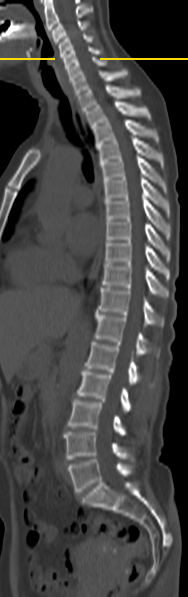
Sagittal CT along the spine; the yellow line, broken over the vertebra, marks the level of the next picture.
Level: C5.
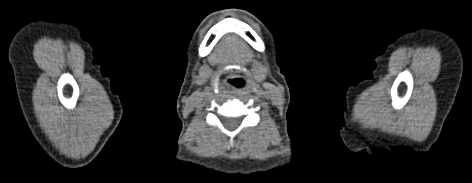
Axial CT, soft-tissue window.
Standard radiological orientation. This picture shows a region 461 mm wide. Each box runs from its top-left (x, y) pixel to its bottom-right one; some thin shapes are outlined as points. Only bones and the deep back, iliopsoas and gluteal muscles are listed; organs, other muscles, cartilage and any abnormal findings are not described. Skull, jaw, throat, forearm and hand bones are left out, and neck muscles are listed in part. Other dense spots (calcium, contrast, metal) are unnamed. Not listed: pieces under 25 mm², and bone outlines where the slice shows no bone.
| Structure | Location |
|---|---|
| C5 vertebra | (208, 100) to (258, 124) |
| part of C6 | outline (210, 113) (230, 133) (238, 130) (245, 117) (250, 114) (255, 114) (255, 118) (250, 124) (242, 127) (231, 136) (220, 127) (207, 121) (207, 116) |
| left humerus | (391, 70) to (412, 109) |
| right humerus | (58, 73) to (78, 109) |
| left deep back muscles (part) | (241, 136) to (253, 149) |
| right deep back muscles (part) | (208, 142) to (216, 149) |